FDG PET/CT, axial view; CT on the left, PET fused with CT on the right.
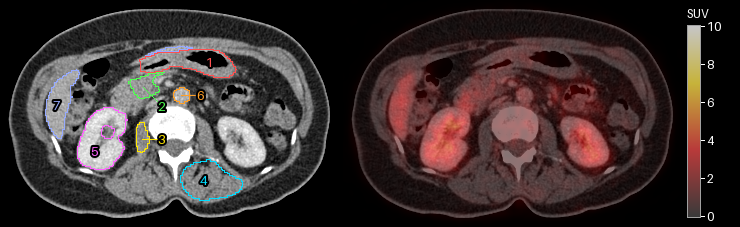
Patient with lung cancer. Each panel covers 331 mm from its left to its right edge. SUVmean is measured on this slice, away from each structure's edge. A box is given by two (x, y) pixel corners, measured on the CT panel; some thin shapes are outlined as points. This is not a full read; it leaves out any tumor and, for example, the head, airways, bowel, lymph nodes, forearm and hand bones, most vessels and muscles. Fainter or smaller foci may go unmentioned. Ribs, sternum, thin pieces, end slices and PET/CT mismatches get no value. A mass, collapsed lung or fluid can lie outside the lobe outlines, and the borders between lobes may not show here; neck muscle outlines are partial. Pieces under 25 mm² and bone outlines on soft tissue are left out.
Abdominal level.
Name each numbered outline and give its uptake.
1: stomach, SUVmean 0.8
2: pancreas, SUVmean 1.5
3: right psoas, SUVmean 0.5
4: left deep back muscles, SUVmean 0.6
5: right kidney, SUVmean 3.2
6: aorta
7: liver, SUVmean 2.6
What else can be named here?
Left kidney: (217, 116)-(264, 166); SUVmean 2.8
Right deep back muscles: (110, 162)-(172, 200); SUVmean 0.5
Left psoas: (197, 119)-(213, 149); SUVmean 0.7
Vertebra: (150, 109)-(195, 140) and outline (188, 149) (192, 152) (187, 160) (180, 161) (176, 166) (176, 178) (174, 178) (173, 167) (167, 161) (160, 160) (159, 152) (165, 152) (176, 158); SUVmean 1.4
Right ribs: (51, 136)-(59, 152) and (80, 169)-(92, 172)
Left ribs: (293, 129)-(295, 141) and (262, 167)-(270, 172)